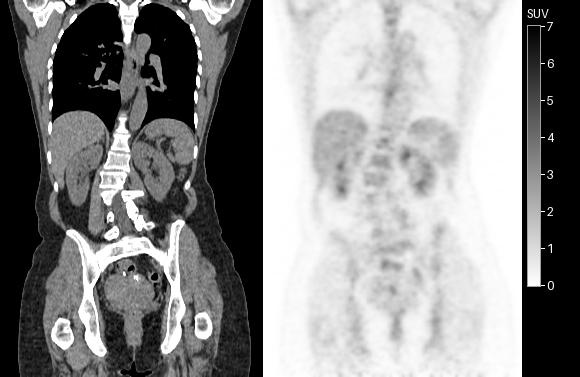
[18F]FDG PET/CT, coronal view; left: CT; right: PET, darker meaning more uptake.
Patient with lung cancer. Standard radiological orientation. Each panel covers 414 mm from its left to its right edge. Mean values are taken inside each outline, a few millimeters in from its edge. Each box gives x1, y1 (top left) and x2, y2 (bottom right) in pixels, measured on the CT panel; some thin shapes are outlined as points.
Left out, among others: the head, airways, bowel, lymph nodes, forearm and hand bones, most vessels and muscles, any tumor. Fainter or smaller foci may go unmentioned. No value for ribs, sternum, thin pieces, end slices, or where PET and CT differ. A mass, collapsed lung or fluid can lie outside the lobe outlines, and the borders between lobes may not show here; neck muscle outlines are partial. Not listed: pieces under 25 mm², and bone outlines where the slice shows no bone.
The plane lies in the back part of the trunk.
| Structure | Location | Uptake |
|---|---|---|
| right adrenal gland | x1=97 y1=135 x2=103 y2=142 | - |
| left kidney | x1=133 y1=143 x2=174 y2=200 | SUVmean 2.5, above the liver |
| right kidney | x1=66 y1=144 x2=101 y2=205 | SUVmean 2.2, similar to the liver |
| liver | x1=51 y1=111 x2=104 y2=188 | SUVmean 2.1 |
| left lower lobe | x1=142 y1=71 x2=195 y2=128 and x1=154 y1=81 x2=159 y2=87 | SUVmean 0.5, well below the liver |
| right lower lobe | x1=52 y1=54 x2=121 y2=128 | SUVmean 0.4, well below the liver |
| right middle lobe | x1=53 y1=58 x2=87 y2=74 | - |
| left upper lobe | x1=135 y1=4 x2=196 y2=78 | SUVmean 0.4, well below the liver |
| right upper lobe | x1=54 y1=4 x2=121 y2=63 | SUVmean 0.4, well below the liver |
| spleen | x1=152 y1=118 x2=193 y2=164 | SUVmean 1.8, similar to the liver |
| stomach | x1=144 y1=122 x2=162 y2=138 | - |
| aorta | x1=129 y1=86 x2=146 y2=130 and x1=135 y1=34 x2=150 y2=65 | SUVmean 1.4, below the liver |
| pulmonary artery | x1=149 y1=54 x2=160 y2=78 | SUVmean 1.5, below the liver |
| left gluteus maximus | x1=207 y1=264 x2=220 y2=314 and x1=194 y1=358 x2=207 y2=376 | SUVmean 0.5 |
| right gluteus maximus | x1=45 y1=291 x2=54 y2=312 and x1=50 y1=272 x2=56 y2=278 | - |
| left gluteus medius | x1=179 y1=227 x2=210 y2=310 | SUVmean 0.7 |
| right gluteus medius | x1=49 y1=236 x2=79 y2=318 | SUVmean 0.7 |
| left gluteus minimus | x1=184 y1=293 x2=187 y2=297 | - |
| left psoas | x1=130 y1=167 x2=141 y2=187 | SUVmean 0.7 |
| left iliacus | x1=165 y1=233 x2=168 y2=245 | - |
| right psoas | x1=88 y1=171 x2=103 y2=232 | SUVmean 0.8 |
| left ilium, acetabulum and ischium | x1=161 y1=219 x2=184 y2=353 | SUVmean 1.6 |
| right ilium, acetabulum and ischium | outline 69,229 79,234 87,244 87,248 96,255 99,273 92,285 91,295 96,309 99,337 105,349 103,355 92,352 88,346 85,338 86,326 78,314 78,309 83,299 83,266 76,242 66,233 | SUVmean 1.5 |
| sacrum | x1=96 y1=236 x2=164 y2=269 | SUVmean 1.9 |
| left clavicle | x1=182 y1=0 x2=186 y2=1 | - |
| right clavicle | x1=65 y1=0 x2=73 y2=5 | - |
| left femur | x1=194 y1=313 x2=211 y2=338 | SUVmean 0.8 |
| right femur | x1=51 y1=319 x2=72 y2=350 | SUVmean 1.0 |
| left humerus | x1=208 y1=0 x2=233 y2=14 | SUVmean 0.6 |
| right humerus | x1=23 y1=0 x2=47 y2=12 | SUVmean 0.8 |
| left scapula | x1=189 y1=0 x2=220 y2=23 | SUVmean 1.4 |
| right scapula | x1=33 y1=0 x2=64 y2=27 | SUVmean 1.4 |
| vertebrae (parts of 10 levels) | x1=118 y1=0 x2=140 y2=16 and x1=121 y1=17 x2=134 y2=27 and x1=123 y1=28 x2=131 y2=40 and x1=116 y1=118 x2=126 y2=132 and x1=111 y1=135 x2=129 y2=151 and x1=104 y1=152 x2=129 y2=170 and x1=100 y1=171 x2=125 y2=187 and x1=101 y1=189 x2=117 y2=205 and x1=121 y1=191 x2=142 y2=200 and x1=126 y1=201 x2=137 y2=218 and x1=107 y1=212 x2=113 y2=222 and x1=135 y1=216 x2=153 y2=230 and x1=104 y1=227 x2=117 y2=239 and x1=121 y1=236 x2=128 y2=239 | SUVmean 2.2 |
| right ribs | x1=110 y1=0 x2=115 y2=5 and x1=69 y1=15 x2=75 y2=23 and x1=59 y1=30 x2=62 y2=37 and x1=51 y1=45 x2=56 y2=53 and x1=47 y1=60 x2=51 y2=68 and x1=48 y1=71 x2=51 y2=80 and x1=48 y1=83 x2=51 y2=93 and x1=49 y1=99 x2=51 y2=110 and x1=48 y1=122 x2=50 y2=132 and x1=47 y1=152 x2=50 y2=162 and x1=54 y1=182 x2=56 y2=190 | - |
| left ribs | x1=141 y1=0 x2=149 y2=5 and x1=177 y1=11 x2=183 y2=18 and x1=190 y1=24 x2=195 y2=33 and x1=194 y1=38 x2=199 y2=46 and x1=197 y1=51 x2=201 y2=61 and x1=198 y1=66 x2=200 y2=74 and x1=196 y1=77 x2=198 y2=87 and x1=194 y1=92 x2=196 y2=100 and x1=194 y1=113 x2=196 y2=125 and x1=194 y1=146 x2=196 y2=157 and x1=185 y1=180 x2=189 y2=188 | - |